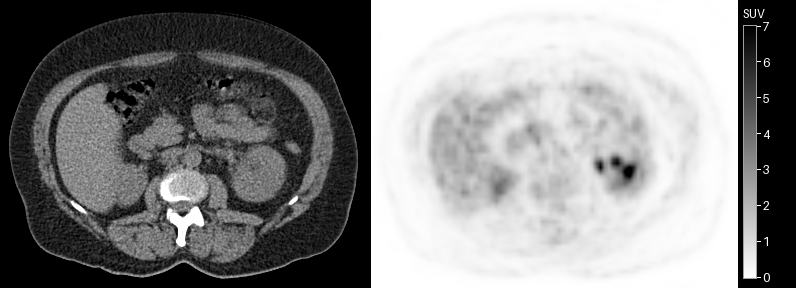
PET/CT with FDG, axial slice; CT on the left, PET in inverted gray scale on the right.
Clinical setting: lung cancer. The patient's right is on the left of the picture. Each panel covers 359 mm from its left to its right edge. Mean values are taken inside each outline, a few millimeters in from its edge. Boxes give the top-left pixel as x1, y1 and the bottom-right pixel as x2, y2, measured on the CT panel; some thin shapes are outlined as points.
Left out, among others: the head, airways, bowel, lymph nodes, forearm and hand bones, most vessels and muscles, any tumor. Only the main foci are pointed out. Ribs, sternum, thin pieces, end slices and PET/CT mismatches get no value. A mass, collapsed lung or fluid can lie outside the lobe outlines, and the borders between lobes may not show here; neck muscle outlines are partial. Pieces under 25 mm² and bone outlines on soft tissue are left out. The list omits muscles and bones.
Abdominal level.
[{"structure": "left kidney", "location": "x1=232 y1=146 x2=285 y2=201", "uptake": "SUVmean 2.2, similar to the liver"}, {"structure": "right kidney", "location": "x1=116 y1=165 x2=146 y2=205", "uptake": "SUVmean 3.0, above the liver"}, {"structure": "liver", "location": "x1=56 y1=83 x2=120 y2=211", "uptake": "SUVmean 2.0"}, {"structure": "pancreas", "location": "x1=147 y1=115 x2=180 y2=145", "uptake": "SUVmean 2.2, similar to the liver"}, {"structure": "aorta", "location": "x1=184 y1=149 x2=202 y2=165", "uptake": "SUVmean 1.4, below the liver"}, {"structure": "inferior vena cava", "location": "x1=163 y1=148 x2=180 y2=159"}]
On PET there is increased uptake at x1=225 y1=160 x2=232 y2=171 and x1=240 y1=157 x2=265 y2=183, in or next to the left kidney (highest among them: peak above SUV 7, the top of the scale).